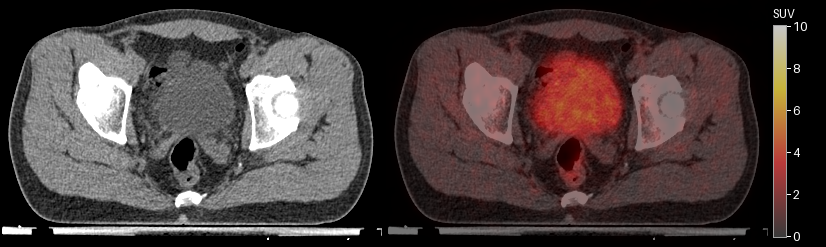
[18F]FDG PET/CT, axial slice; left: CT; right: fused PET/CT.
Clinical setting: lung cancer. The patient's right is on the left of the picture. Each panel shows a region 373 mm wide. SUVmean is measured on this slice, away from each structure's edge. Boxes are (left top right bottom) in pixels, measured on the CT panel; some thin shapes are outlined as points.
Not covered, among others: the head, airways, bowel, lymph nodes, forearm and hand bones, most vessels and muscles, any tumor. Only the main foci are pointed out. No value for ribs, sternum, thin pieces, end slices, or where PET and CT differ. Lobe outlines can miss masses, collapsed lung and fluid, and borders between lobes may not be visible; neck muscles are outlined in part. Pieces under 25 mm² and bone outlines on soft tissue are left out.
Pelvis.
The urinary bladder is at (161 61 233 116), peak SUV 4.9 in this picture. Left external iliac or femoral artery: (248 52 258 61). Right external iliac or femoral artery at (125 48 135 58). Left external iliac or femoral vein at (239 59 251 76). Right external iliac or femoral vein: (133 56 144 71). Left gluteus maximus, (208 134 357 207), SUVmean 0.6. Right gluteus maximus, outline 28,126 53,151 67,159 131,174 160,194 163,205 158,208 139,207 51,187 36,173 28,159 25,151, SUVmean 0.6. Left gluteus medius, (298 66 352 158), SUVmean 0.8. Right gluteus medius (27 57 72 150): SUVmean 0.8. Left gluteus minimus, outline 318,66 321,66 326,96 323,113 308,138 300,145 289,147 290,140 312,108, SUVmean 0.8. The right gluteus minimus is at outline 61,59 67,63 70,95 94,135 88,135 71,124 56,102 51,79 56,63, SUVmean 1.1. Left iliopsoas (253 42 306 73): SUVmean 0.8. Right iliopsoas, (75 37 134 79), SUVmean 0.9. The left ilium and acetabulum are at (246 75 301 150), SUVmean 0.9. The right ilium and acetabulum are at (77 62 130 144), SUVmean 1.1. Coccyx or lowest sacrum at (176 191 202 206). Left femur: (278 95 297 112).
Increased uptake in or close to the urinary bladder lies at (155 110 163 117), (164 65 212 129) and (215 94 229 114); brightest of these: peak SUV 5.2 in this picture.